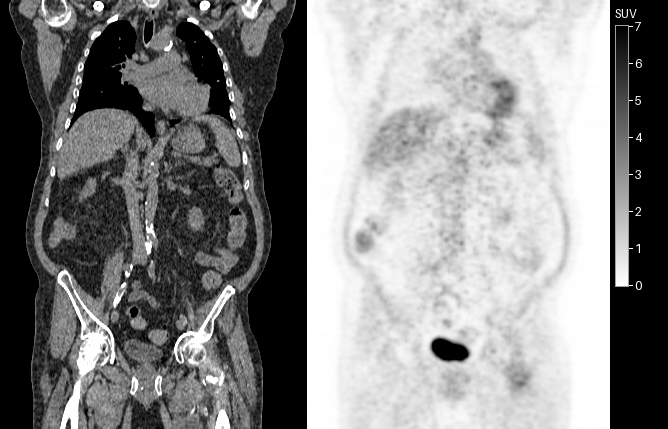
PET/CT with FDG, coronal reformat; CT on the left, PET in inverted gray scale on the right.
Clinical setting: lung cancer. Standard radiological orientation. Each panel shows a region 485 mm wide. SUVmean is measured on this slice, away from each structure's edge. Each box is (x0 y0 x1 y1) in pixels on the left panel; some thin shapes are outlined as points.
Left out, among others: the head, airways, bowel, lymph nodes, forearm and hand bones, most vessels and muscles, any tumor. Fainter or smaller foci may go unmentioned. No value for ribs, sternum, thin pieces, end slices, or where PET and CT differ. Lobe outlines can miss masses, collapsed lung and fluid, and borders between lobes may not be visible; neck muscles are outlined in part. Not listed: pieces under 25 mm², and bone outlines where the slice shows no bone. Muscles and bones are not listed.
The plane lies in the middle of the trunk.
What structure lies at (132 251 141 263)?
Right common iliac vein.
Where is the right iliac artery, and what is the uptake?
At (114 281 126 304) and (124 264 131 278); SUVmean 2.0.
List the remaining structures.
Right middle lobe: (94 73 129 89)
Left external iliac vein: (175 318 184 329)
Right adrenal gland: (120 144 128 153)
Left common iliac artery: (152 240 158 250)
Left ventricle: (177 86 198 110); SUVmean 2.6
Spleen: outline 197,116 217,118 228,129 239,154 240,162 237,168 229,166 218,153 215,145 215,135 207,122 192,121; SUVmean 1.6
Pancreas: (199 157 215 166); SUVmean 1.8
Stomach: (171 126 203 153); SUVmean 2.2
Liver: (57 109 136 177) and (136 131 145 149); SUVmean 2.3
Left iliac artery: (148 259 154 278)
Left common iliac vein: (140 257 146 265)
Right upper lobe: (83 21 135 80); SUVmean 0.7
Inferior vena cava: (123 152 144 252) and (144 105 151 110) and (137 127 140 130); SUVmean 1.4
Right kidney: (77 176 95 201)
Left lower lobe: (208 84 231 121) and (171 120 179 125); SUVmean 0.7
Left external iliac artery: (179 313 186 321)
Left upper lobe: (176 22 224 87); SUVmean 0.7
Left adrenal gland: (174 161 182 166)
Right lower lobe: (71 79 153 136); SUVmean 0.7
Aorta: (145 159 158 241) and (151 34 170 50); SUVmean 1.8
Left atrium: (141 75 186 108); SUVmean 1.7
Left kidney: (187 206 203 231); SUVmean 1.8
Urinary bladder: (124 339 162 361); peak above SUV 7, the top of the scale
Pulmonary artery: (126 51 179 78); SUVmean 1.6
Right common iliac artery: (146 242 151 254)
Myocardium: (176 82 209 117); SUVmean 3.7
Right external iliac vein: (110 309 118 321)
Portal and splenic vein: (189 157 198 162)